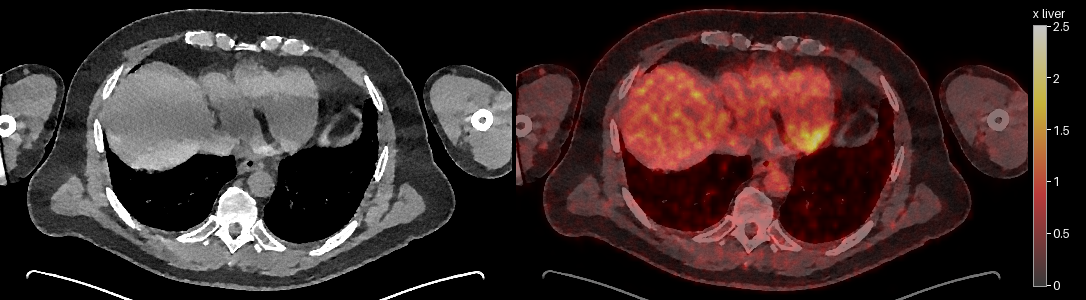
FDG PET/CT, axial slice; CT on the left, PET fused with CT on the right.
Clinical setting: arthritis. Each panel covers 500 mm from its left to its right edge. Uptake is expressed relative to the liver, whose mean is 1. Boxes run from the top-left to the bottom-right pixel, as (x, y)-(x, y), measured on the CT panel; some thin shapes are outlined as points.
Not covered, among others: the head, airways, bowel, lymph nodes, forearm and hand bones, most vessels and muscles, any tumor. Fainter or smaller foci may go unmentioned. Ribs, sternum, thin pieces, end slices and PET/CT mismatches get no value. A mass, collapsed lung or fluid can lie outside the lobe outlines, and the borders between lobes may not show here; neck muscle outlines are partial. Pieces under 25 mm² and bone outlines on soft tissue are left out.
Lower chest and upper abdomen.
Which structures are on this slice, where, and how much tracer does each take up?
| Structure | Location | Uptake |
|---|---|---|
| liver | (106, 66)-(217, 171) | here 1.0 times the whole liver's mean |
| left lower lobe | (264, 146)-(375, 242) | mean uptake 0.2 times the liver's |
| right lower lobe | (106, 147)-(235, 229) | mean uptake 0.3 times the liver's |
| left upper lobe | (358, 101)-(378, 160) | - |
| myocardium | (268, 89)-(320, 149) | mean uptake 1.1 times the liver's |
| right atrium | (217, 95)-(250, 134) | - |
| left ventricle | (289, 116)-(299, 126) | - |
| right ventricle | (228, 69)-(313, 112) | mean uptake 0.9 times the liver's |
| aorta | (247, 171)-(274, 196) | mean uptake 0.9 times the liver's |
| inferior vena cava | (201, 132)-(234, 156) | mean uptake 0.7 times the liver's |
| left deep back muscles | (237, 247)-(291, 271) | mean uptake 0.4 times the liver's |
| right deep back muscles | (172, 242)-(227, 265) | mean uptake 0.4 times the liver's |
| left humerus | (471, 108)-(493, 130) | mean uptake 0.2 times the liver's |
| right humerus | (0, 114)-(16, 136) | mean uptake 0.3 times the liver's |
| sternum | (236, 43)-(255, 49) | - |
| vertebrae (parts of two levels) | (202, 189)-(263, 252) and (224, 240)-(243, 252) | mean uptake 0.5 times the liver's |
| right ribs | (103, 67)-(122, 98) and (94, 121)-(103, 151) and outline (108, 188) (114, 193) (139, 229) (132, 228) (115, 211) (107, 197) (106, 189) and (175, 215)-(217, 241) | - |
| left ribs | (365, 76)-(382, 111) and (375, 147)-(387, 180) and (253, 220)-(285, 250) and outline (352, 222) (356, 222) (353, 231) (336, 246) (322, 254) (309, 254) (325, 244) (328, 239) (342, 232) | - |